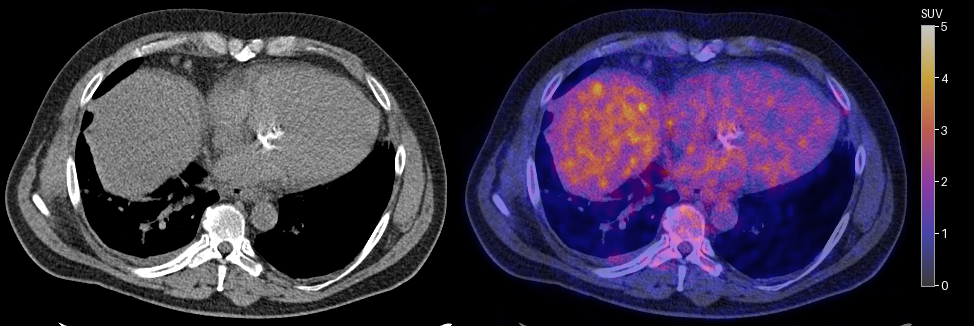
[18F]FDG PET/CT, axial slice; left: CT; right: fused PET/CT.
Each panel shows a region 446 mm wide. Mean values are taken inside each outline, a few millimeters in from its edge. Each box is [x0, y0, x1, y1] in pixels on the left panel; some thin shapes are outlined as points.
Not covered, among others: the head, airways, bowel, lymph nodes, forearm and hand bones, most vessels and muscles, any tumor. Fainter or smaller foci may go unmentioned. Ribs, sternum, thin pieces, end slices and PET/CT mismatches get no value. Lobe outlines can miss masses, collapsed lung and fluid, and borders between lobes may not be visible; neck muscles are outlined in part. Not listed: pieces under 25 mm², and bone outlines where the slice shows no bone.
Lower chest and upper abdomen.
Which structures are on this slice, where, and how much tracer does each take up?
Structures:
- Liver: [87, 69, 200, 196]; SUVmean 2.6
- Left lower lobe: [255, 145, 393, 278]; SUVmean 0.6, well below the liver
- Right lower lobe: [83, 191, 217, 256] and [75, 134, 99, 192] and [182, 164, 204, 182] and [165, 181, 187, 197] and [81, 113, 91, 128] and [152, 187, 163, 196]; SUVmean 0.8, well below the liver
- Right middle lobe: outline 135,59 142,59 131,73 115,82 105,92 94,96 95,91 112,72
- Myocardium: outline 338,80 350,85 370,103 377,117 376,135 365,155 344,173 327,181 298,184 289,179 289,174 330,168 344,160 365,136 368,114 340,90 324,93 296,124 274,122 318,86; SUVmean 1.8, below the liver
- Left atrium: [217, 143, 287, 187]; SUVmean 2.2, below the liver
- Right atrium: [206, 82, 250, 148]; SUVmean 1.9, below the liver
- Left ventricle: [266, 91, 367, 173]; SUVmean 1.9, below the liver
- Right ventricle: [240, 66, 337, 118]; SUVmean 1.7, below the liver
- Aorta: [251, 202, 277, 232]; SUVmean 1.6, below the liver
- Left deep back muscles: [226, 268, 273, 298]; SUVmean 0.8
- Right deep back muscles: [171, 263, 216, 290]; SUVmean 0.8
- Right scapula: [33, 195, 48, 215]
- Sternum: [230, 44, 256, 60]
- Vertebrae (parts of two levels): outline 223,205 231,206 242,216 239,252 253,260 259,270 257,275 228,258 234,245 227,239 216,245 220,256 209,256 199,264 189,265 198,254 211,247 211,234 204,227 208,208 and [218, 265, 225, 290]; SUVmean 1.9
- Right ribs: [81, 74, 100, 104] and [67, 159, 79, 207] and outline 204,234 208,237 208,244 179,269 156,276 144,276 137,272 173,261
- Left ribs: [368, 77, 390, 108] and [395, 146, 404, 175] and outline 386,214 388,216 384,230 367,255 350,272 316,290 297,287 322,285 347,271 357,261 and [242, 240, 263, 271]